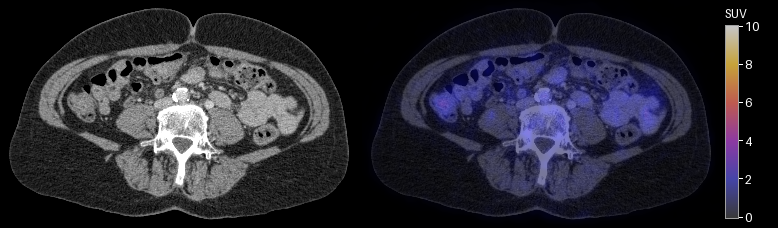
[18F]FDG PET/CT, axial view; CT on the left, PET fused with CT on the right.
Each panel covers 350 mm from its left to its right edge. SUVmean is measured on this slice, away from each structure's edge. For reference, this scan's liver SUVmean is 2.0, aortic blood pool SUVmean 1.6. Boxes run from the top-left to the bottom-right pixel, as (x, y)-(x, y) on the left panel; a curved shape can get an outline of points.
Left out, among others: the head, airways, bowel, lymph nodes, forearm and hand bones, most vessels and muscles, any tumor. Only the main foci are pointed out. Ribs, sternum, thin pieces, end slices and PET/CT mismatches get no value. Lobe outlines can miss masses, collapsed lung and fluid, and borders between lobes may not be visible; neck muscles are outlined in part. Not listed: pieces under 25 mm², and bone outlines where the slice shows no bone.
Abdominal level.
[{"structure": "aorta", "location": "(173, 88)-(188, 100)"}, {"structure": "inferior vena cava", "location": "(158, 97)-(169, 106)"}, {"structure": "left deep back muscles", "location": "(187, 159)-(242, 198)", "uptake": "SUVmean about 0.7"}, {"structure": "right deep back muscles", "location": "(118, 151)-(174, 193)", "uptake": "SUVmean about 0.6"}, {"structure": "left psoas", "location": "(210, 108)-(240, 143)", "uptake": "SUVmean about 0.7"}, {"structure": "right psoas", "location": "(118, 104)-(154, 136)", "uptake": "SUVmean about 0.8"}, {"structure": "vertebra", "location": "outline (184, 105) (194, 105) (203, 111) (206, 140) (217, 152) (206, 158) (205, 153) (193, 150) (186, 157) (180, 184) (176, 183) (180, 162) (175, 151) (166, 147) (155, 152) (152, 144) (141, 146) (141, 142) (155, 138) (160, 129) (158, 116) (161, 111)", "uptake": "SUVmean about 1.6"}]